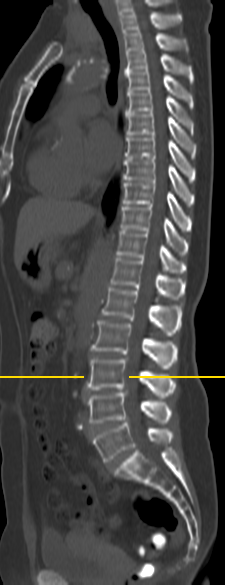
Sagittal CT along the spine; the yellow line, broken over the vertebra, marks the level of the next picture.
Level: L3.
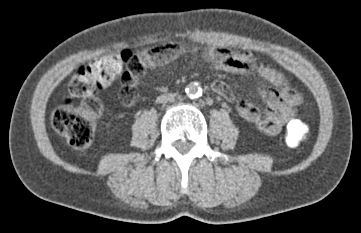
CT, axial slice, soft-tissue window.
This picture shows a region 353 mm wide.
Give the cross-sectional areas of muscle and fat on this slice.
Visceral fat: 126 cm²
Skeletal muscle: 118 cm², mean density 25 HU
Subcutaneous fat: 166 cm², mean density -100 HU